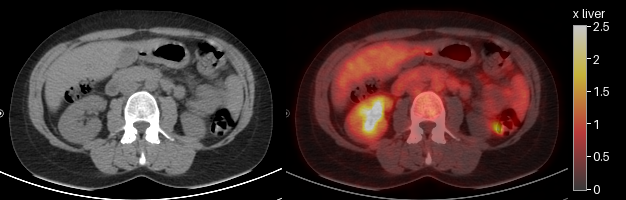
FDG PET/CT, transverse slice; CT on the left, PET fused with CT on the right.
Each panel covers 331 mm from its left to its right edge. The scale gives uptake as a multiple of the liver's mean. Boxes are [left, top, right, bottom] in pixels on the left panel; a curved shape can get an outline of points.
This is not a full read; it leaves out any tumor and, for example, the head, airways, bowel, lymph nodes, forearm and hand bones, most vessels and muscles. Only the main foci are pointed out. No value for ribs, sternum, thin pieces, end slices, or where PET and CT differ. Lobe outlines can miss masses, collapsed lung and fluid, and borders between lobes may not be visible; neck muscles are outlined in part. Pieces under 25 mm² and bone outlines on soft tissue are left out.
The slice passes through the abdomen.
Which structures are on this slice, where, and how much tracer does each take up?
On this slice:
- Gallbladder: [118, 47, 136, 67]; about 0.7 x liver
- Left kidney: [180, 111, 205, 137]
- Right kidney: [57, 95, 104, 142]; about 1.5 x liver
- Liver: outline 151,38 164,38 167,41 144,50 125,46 119,52 117,65 112,73 100,80 83,78 63,92 58,108 51,110 47,105 47,74 54,61 64,52 92,42 131,42; here 1.0 times the whole liver's mean
- Pancreas: [127, 66, 146, 77]
- Stomach with its contents: [143, 42, 190, 68]; about 0.5 x liver
- Aorta: [145, 78, 158, 90]
- IVC: [120, 81, 137, 92]
- Left paraspinal muscles: [148, 141, 191, 172]; about 0.3 x liver
- Right paraspinal muscles: [92, 143, 137, 171]; about 0.3 x liver
- Left psoas muscle: [160, 97, 175, 129]; about 0.3 x liver
- Right psoas muscle: [108, 100, 122, 131]; about 0.3 x liver
- Vertebrae (parts of two levels): [121, 92, 171, 142] and [130, 134, 135, 141] and [146, 135, 151, 141] and [140, 156, 144, 163]; about 1.0 x liver
Increased uptake in or close to the right kidney lies at [75, 100, 96, 131]; peak above the display maximum of 2.5 x liver.